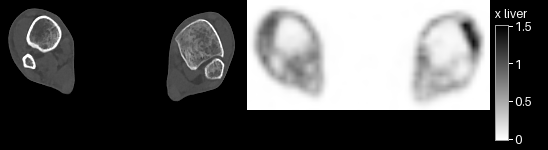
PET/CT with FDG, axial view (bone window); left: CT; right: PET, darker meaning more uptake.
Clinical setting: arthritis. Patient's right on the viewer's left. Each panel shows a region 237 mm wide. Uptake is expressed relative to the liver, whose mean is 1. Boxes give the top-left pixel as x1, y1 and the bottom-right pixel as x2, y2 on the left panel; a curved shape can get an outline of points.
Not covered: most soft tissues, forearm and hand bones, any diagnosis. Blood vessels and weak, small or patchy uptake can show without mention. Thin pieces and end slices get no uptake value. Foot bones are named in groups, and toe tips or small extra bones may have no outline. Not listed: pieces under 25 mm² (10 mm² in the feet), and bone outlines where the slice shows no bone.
The slice passes through the lower legs.
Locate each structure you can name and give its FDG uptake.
On this slice:
- Left fibula: x1=205 y1=59 x2=224 y2=81; about 0.1 x liver
- Right fibula: x1=22 y1=52 x2=36 y2=70
- Left tibia: x1=175 y1=19 x2=224 y2=70; about 0.1 x liver
- Right tibia: x1=26 y1=16 x2=62 y2=54; about 0.1 x liver
A focus of increased uptake lies in the left lower leg, next to the left tibia, at x1=214 y1=21 x2=231 y2=52; up to 1.4 x liver. A blood vessel, other physiologic uptake, inflammation or a lesion can look like this.